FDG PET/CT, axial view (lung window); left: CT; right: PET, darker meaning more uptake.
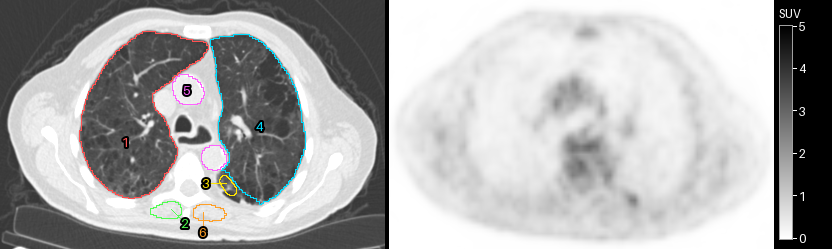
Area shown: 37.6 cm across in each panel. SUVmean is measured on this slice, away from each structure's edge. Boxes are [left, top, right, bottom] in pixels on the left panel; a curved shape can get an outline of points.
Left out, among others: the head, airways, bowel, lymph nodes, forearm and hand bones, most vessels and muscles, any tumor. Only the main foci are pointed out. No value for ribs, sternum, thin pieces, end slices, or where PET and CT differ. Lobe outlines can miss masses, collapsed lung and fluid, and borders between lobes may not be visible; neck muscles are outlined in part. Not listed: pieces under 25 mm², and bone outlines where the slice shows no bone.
The slice passes through the chest.
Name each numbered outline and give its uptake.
1: right upper lobe, SUVmean 0.4
2: right deep back muscles, SUVmean 1.1
3: left lower lobe
4: left upper lobe, SUVmean 0.4
5: aorta, SUVmean 1.8
6: left deep back muscles, SUVmean 1.0
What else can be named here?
Left scapula: outline 335,153 341,155 340,163 325,175 322,183 312,194 292,207 281,220 276,221 288,205 301,200 319,184 329,158
Right scapula: outline 46,126 56,134 59,161 69,176 84,188 96,211 87,207 83,191 70,180 58,163 54,144 42,134 42,129
Sternum: [183, 25, 211, 38]
Vertebrae (parts of two levels): outline 187,153 197,158 203,171 203,183 199,187 192,178 185,178 178,190 187,198 200,191 209,200 187,206 177,198 169,197 153,203 156,196 175,187 176,164 and [184, 208, 189, 220]; SUVmean 2.4
Right ribs: [75, 84, 87, 117] and [72, 136, 78, 157] and [81, 167, 94, 186] and [107, 199, 135, 207]
Left ribs: [296, 79, 308, 117] and [306, 139, 312, 161] and [293, 173, 305, 192] and [255, 201, 281, 215]